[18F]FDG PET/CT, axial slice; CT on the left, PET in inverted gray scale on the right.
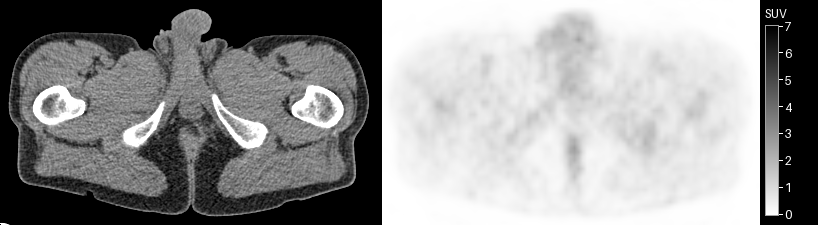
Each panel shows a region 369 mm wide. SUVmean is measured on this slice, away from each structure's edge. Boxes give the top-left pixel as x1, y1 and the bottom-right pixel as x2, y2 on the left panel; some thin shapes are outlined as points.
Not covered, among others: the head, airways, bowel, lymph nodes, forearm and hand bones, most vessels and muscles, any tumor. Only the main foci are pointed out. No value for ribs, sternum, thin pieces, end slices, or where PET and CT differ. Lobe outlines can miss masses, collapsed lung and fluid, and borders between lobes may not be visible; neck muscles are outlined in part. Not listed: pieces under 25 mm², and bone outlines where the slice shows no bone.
Pelvic level.
Outlined structures:
- Left gluteus maximus: x1=222 y1=141 x2=339 y2=197; SUVmean 0.6
- Right gluteus maximus: x1=39 y1=139 x2=164 y2=194; SUVmean 0.5
- Left inferior pubic (ischiopubic) ramus and ischium: outline 213,93 229,113 264,125 267,132 261,144 255,147 239,144 217,115 211,98; SUVmean 1.2
- Right inferior pubic (ischiopubic) ramus and ischium: outline 162,102 164,104 155,129 138,146 126,144 123,133 147,121; SUVmean 1.1
- Left femur: x1=292 y1=85 x2=343 y2=128; SUVmean 1.0
- Right femur: x1=33 y1=85 x2=84 y2=125; SUVmean 1.0